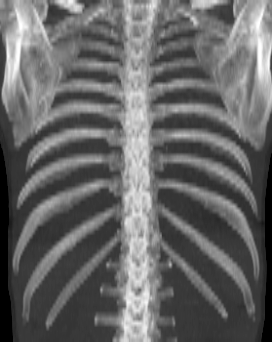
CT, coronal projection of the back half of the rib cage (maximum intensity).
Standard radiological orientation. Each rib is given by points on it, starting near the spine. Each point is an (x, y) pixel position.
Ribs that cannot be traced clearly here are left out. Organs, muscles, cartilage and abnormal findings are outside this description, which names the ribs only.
Right 1st rib: (111, 9) (90, 10)
Right 2nd rib: (110, 20) (68, 21)
Right 3rd rib: (109, 33) (89, 28) (69, 30)
Right 4th rib: (108, 49) (88, 45)
Right 5th rib: (107, 66) (86, 64)
Right 6th rib: (106, 89) (86, 85) (65, 86)
Right 7th rib: (107, 110) (86, 106) (65, 110)
Right 8th rib: (108, 133) (87, 133) (66, 136)
Right 9th rib: (108, 158) (87, 160) (66, 166)
Right 10th rib: (108, 183) (87, 189) (67, 198)
Right 11th rib: (109, 214) (89, 226) (69, 240)
Right 12th rib: (110, 245) (89, 267) (68, 290)
Left 1st rib: (169, 8) (191, 9)
Left 2nd rib: (169, 18) (210, 20)
Left 3rd rib: (168, 33) (188, 25) (211, 30)
Left 4th rib: (167, 48) (188, 42)
Left 5th rib: (165, 66) (187, 62)
Left 6th rib: (165, 87) (185, 84) (206, 85)
Left 7th rib: (165, 110) (186, 110) (207, 111)
Left 8th rib: (166, 135) (187, 135) (208, 138)
Left 9th rib: (166, 160) (187, 160) (208, 166)
Left 10th rib: (167, 185) (188, 189) (208, 199)
Left 11th rib: (167, 214) (189, 231) (210, 249)
Left 12th rib: (169, 250) (189, 272) (209, 294)